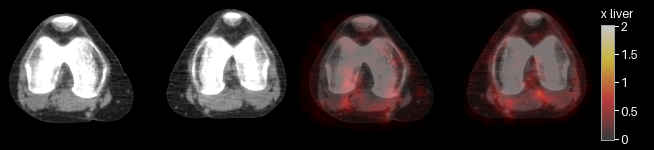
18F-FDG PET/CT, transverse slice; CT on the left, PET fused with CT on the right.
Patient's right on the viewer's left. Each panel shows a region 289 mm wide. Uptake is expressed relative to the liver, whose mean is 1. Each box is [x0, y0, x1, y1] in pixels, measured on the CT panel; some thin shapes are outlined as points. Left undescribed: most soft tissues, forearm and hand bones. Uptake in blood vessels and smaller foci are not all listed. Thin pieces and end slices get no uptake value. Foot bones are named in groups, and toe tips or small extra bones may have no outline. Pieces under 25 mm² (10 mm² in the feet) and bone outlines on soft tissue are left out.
At or near the knees.
[{"structure": "left femur", "location": "[192, 35, 269, 94]", "uptake": "mean uptake 0.1 times the liver's"}, {"structure": "right femur", "location": "[25, 36, 106, 97]", "uptake": "mean uptake 0.1 times the liver's"}, {"structure": "left patella", "location": "[224, 12, 241, 23]"}, {"structure": "right patella", "location": "[52, 16, 76, 29]"}]